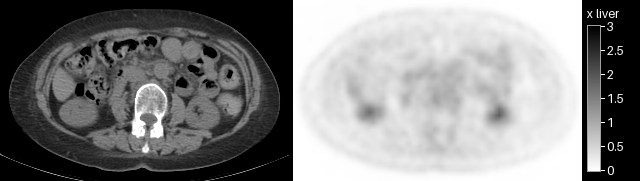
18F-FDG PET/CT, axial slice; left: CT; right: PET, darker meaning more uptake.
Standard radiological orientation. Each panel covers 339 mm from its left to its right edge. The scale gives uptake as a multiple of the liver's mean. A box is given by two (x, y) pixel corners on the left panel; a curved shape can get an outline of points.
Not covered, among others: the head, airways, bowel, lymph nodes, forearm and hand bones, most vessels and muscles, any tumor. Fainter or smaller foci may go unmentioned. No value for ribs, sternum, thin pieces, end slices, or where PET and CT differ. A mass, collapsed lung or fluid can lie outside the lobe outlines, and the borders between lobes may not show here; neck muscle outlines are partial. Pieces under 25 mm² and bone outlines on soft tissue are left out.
Abdominal level.
Anatomy and uptake:
Left kidney: (186, 96)-(219, 128); mean uptake 1.2 times the liver's
Right kidney: (60, 99)-(98, 126); mean uptake 1.1 times the liver's
Liver: (53, 68)-(75, 100); here 0.8 times the whole liver's mean
Aorta: (154, 64)-(169, 78)
Inferior vena cava: (127, 68)-(144, 81)
Left deep back muscles: (152, 133)-(196, 155); mean uptake 0.4 times the liver's
Right deep back muscles: (96, 132)-(140, 153); mean uptake 0.4 times the liver's
Left psoas: (171, 95)-(184, 124); mean uptake 0.4 times the liver's
Right psoas: (111, 95)-(128, 121); mean uptake 0.5 times the liver's
Vertebrae (parts of two levels): (132, 84)-(166, 135) and (137, 127)-(144, 136) and (151, 128)-(158, 136) and (143, 145)-(148, 152); mean uptake 0.9 times the liver's